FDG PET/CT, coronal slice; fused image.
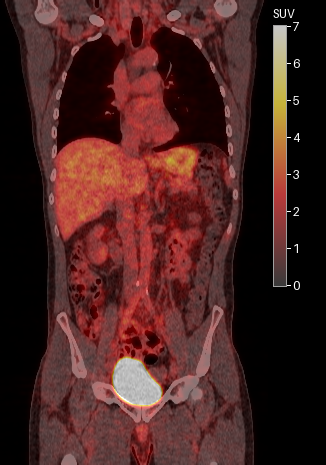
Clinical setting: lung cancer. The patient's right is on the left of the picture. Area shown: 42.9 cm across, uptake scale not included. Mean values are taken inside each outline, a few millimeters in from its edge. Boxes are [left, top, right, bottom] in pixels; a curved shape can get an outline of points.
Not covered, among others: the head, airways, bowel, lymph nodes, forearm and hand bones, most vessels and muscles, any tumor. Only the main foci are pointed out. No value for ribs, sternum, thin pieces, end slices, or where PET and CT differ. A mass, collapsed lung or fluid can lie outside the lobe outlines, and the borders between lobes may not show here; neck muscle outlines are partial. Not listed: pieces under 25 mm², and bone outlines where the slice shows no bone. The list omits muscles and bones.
The plane lies in the middle of the trunk.
[{"structure": "left adrenal gland", "location": "[155, 201, 164, 213]"}, {"structure": "urinary bladder", "location": "[114, 367, 160, 402]", "uptake": "peak above SUV 7, the top of the scale"}, {"structure": "left kidney", "location": "[188, 229, 197, 237] and [189, 214, 199, 220]"}, {"structure": "right kidney", "location": "[89, 225, 106, 263]"}, {"structure": "liver", "location": "[54, 139, 147, 239] and [150, 152, 168, 166]", "uptake": "SUVmean 2.9"}, {"structure": "left lower lobe", "location": "[155, 126, 227, 155]", "uptake": "SUVmean 0.4"}, {"structure": "right lower lobe", "location": "outline 97,127 119,129 119,141 114,143 105,138 84,136 83,138 68,141 57,151 57,144 60,142 65,141 76,133 87,129 96,129", "uptake": "SUVmean 0.5"}, {"structure": "right middle lobe", "location": "[57, 101, 119, 143]", "uptake": "SUVmean 0.5"}, {"structure": "left upper lobe", "location": "[151, 28, 225, 134]", "uptake": "SUVmean 0.5"}, {"structure": "right upper lobe", "location": "[60, 37, 122, 106]", "uptake": "SUVmean 0.5"}, {"structure": "pancreas", "location": "[167, 172, 196, 194]", "uptake": "SUVmean 2.5"}, {"structure": "stomach", "location": "[153, 148, 197, 173]", "uptake": "SUVmean 3.6"}, {"structure": "left thyroid lobe", "location": "[142, 7, 146, 21]"}, {"structure": "right thyroid lobe", "location": "[120, 4, 130, 27]", "uptake": "SUVmean 1.6"}, {"structure": "myocardium", "location": "[150, 118, 178, 145]", "uptake": "SUVmean 1.8"}, {"structure": "left atrium", "location": "[128, 97, 164, 134]", "uptake": "SUVmean 2.0"}, {"structure": "right atrium", "location": "[120, 120, 138, 141]", "uptake": "SUVmean 1.7"}, {"structure": "left ventricle", "location": "[153, 122, 168, 136]"}, {"structure": "aorta", "location": "[136, 212, 152, 290] and [132, 51, 157, 66]", "uptake": "SUVmean 2.0"}, {"structure": "left common iliac artery", "location": "[141, 291, 153, 310]"}, {"structure": "left iliac artery", "location": "[165, 339, 174, 357]"}, {"structure": "right common iliac artery", "location": "[131, 291, 140, 303]"}, {"structure": "right iliac artery", "location": "[106, 349, 112, 357]"}, {"structure": "left external iliac or femoral vein", "location": "[169, 362, 177, 376]"}, {"structure": "right external iliac vein", "location": "[106, 358, 114, 372]"}, {"structure": "inferior vena cava", "location": "[116, 187, 136, 291] and [121, 137, 138, 160]", "uptake": "SUVmean 1.9"}, {"structure": "pulmonary artery", "location": "[130, 73, 160, 93]", "uptake": "SUVmean 2.0"}]
Increased uptake in or close to the urinary bladder lies at [112, 358, 161, 404]; peak above SUV 7, the top of the scale.